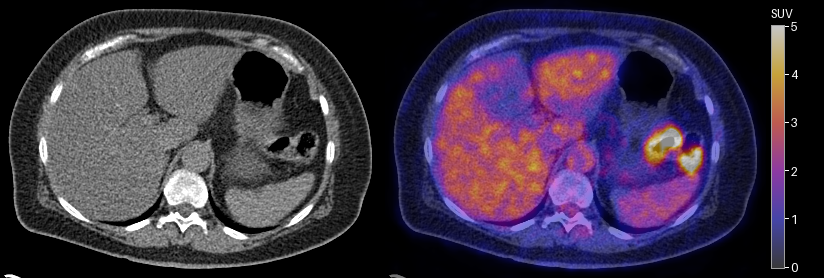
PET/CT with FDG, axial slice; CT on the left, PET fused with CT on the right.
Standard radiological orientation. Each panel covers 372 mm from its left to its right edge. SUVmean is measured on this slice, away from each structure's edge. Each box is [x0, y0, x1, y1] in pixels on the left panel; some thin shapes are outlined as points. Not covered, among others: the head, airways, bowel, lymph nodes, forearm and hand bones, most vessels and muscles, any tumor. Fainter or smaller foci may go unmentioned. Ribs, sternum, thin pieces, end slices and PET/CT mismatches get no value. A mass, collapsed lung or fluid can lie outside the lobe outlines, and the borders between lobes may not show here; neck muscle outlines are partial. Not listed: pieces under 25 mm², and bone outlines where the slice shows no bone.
Abdominal level.
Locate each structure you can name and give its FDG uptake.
The liver is at [48, 45, 244, 220], mean SUV 2.5. Lower lobe of the left lung: [211, 199, 251, 232]. Spleen [225, 172, 315, 228]: mean SUV 2.0, below the liver. The stomach with its contents is at [226, 48, 290, 180], mean SUV 0.4; within 1 cm of its outline or inside it: peak above the display maximum of SUV 5. Aorta [182, 142, 210, 171]: mean SUV 2.2, similar to the liver. IVC: [160, 138, 178, 149]. Portal or splenic vein at [142, 113, 158, 123]. Left paraspinal muscles [186, 227, 233, 252]: mean SUV 1.1. Right paraspinal muscles, [132, 224, 178, 244], mean SUV 1.0. Vertebra: [165, 178, 207, 206] and [157, 213, 205, 231]. The right ribs are at [83, 47, 96, 57] and [51, 84, 62, 100] and [40, 138, 45, 161] and [58, 198, 88, 221] and [125, 219, 148, 231]. The left ribs are at [320, 95, 327, 112] and [328, 141, 333, 160] and [289, 204, 313, 224] and [225, 227, 247, 238].
There is a focus of increased uptake in the lower chest or upper abdomen, left of the midline (peak above the display maximum of SUV 5), at [275, 131, 296, 155].
There is also increased uptake at [295, 149, 315, 173] (peak above the display maximum of SUV 5).